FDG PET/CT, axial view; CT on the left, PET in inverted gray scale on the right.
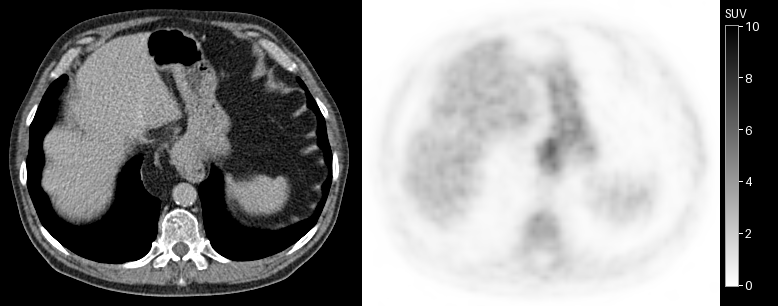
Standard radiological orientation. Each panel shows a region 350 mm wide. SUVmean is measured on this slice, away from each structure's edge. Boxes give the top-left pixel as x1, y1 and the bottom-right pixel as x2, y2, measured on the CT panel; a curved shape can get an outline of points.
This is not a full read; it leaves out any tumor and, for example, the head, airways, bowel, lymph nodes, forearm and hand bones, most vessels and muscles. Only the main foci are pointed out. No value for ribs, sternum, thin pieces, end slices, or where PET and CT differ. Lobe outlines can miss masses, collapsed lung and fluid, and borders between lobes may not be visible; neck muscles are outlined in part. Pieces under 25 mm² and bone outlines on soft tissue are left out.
Level of the lung bases and upper abdomen.
[{"structure": "liver", "location": "x1=40 y1=33 x2=181 y2=220", "uptake": "SUVmean about 2.3"}, {"structure": "left lower lobe", "location": "outline 212,170 221,175 222,209 227,217 245,230 271,233 312,218 325,197 323,185 329,176 332,177 321,212 305,234 273,254 237,260 220,254 206,234 199,188 and outline 308,93 324,119 325,135 332,155 332,172 326,161 325,150 320,146 317,132 319,116 308,104", "uptake": "SUVmean about 0.3"}, {"structure": "right lower lobe", "location": "outline 63,74 67,78 54,98 53,118 39,145 42,156 39,187 51,212 60,221 77,228 90,227 102,221 116,206 123,170 139,156 139,180 148,194 158,199 159,209 155,237 147,252 135,260 111,263 77,254 43,226 29,194 26,162 31,124 49,85", "uptake": "SUVmean about 0.4"}, {"structure": "spleen", "location": "x1=226 y1=175 x2=288 y2=214", "uptake": "SUVmean about 1.7"}, {"structure": "stomach", "location": "x1=146 y1=28 x2=230 y2=157", "uptake": "SUVmean about 2.5; within 1 cm of its outline or inside it: peak SUV 6.2 in this picture"}, {"structure": "aorta", "location": "x1=172 y1=182 x2=196 y2=206", "uptake": "SUVmean about 1.1"}, {"structure": "inferior vena cava", "location": "x1=134 y1=133 x2=148 y2=143"}, {"structure": "left deep back muscles", "location": "x1=186 y1=264 x2=253 y2=283", "uptake": "SUVmean about 1.0"}, {"structure": "right deep back muscles", "location": "x1=126 y1=265 x2=176 y2=283", "uptake": "SUVmean about 1.0"}, {"structure": "vertebra", "location": "x1=154 y1=210 x2=207 y2=269", "uptake": "SUVmean about 2.8"}, {"structure": "right ribs", "location": "x1=26 y1=104 x2=36 y2=124 and x1=20 y1=161 x2=25 y2=183 and x1=40 y1=227 x2=67 y2=254 and x1=123 y1=242 x2=159 y2=267"}, {"structure": "left ribs", "location": "x1=316 y1=98 x2=327 y2=117 and x1=333 y1=151 x2=338 y2=178 and x1=289 y1=225 x2=316 y2=252 and x1=203 y1=240 x2=230 y2=262"}]